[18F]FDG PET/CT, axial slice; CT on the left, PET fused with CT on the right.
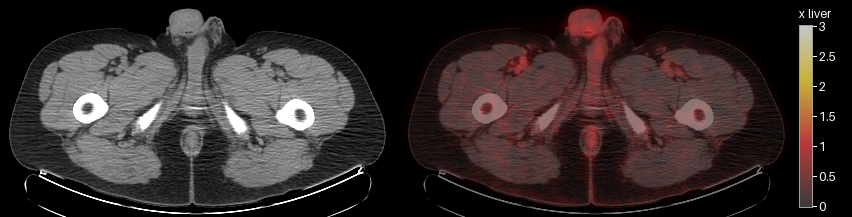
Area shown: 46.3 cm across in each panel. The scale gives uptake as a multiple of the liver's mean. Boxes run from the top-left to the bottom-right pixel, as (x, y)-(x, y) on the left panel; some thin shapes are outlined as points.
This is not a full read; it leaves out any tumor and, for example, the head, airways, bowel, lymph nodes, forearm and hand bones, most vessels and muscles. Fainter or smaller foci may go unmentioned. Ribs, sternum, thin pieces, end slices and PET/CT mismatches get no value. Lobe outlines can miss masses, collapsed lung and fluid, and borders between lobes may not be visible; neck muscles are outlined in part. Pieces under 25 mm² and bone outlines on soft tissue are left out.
Pelvis.
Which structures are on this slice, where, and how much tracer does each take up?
Structures:
- Left gluteus maximus: (229, 140)-(311, 184); mean uptake 0.2 times the liver's
- Right gluteus maximus: (68, 137)-(157, 181); mean uptake 0.2 times the liver's
- Left inferior pubic (ischiopubic) ramus and ischium: (225, 106)-(245, 133)
- Right inferior pubic (ischiopubic) ramus and ischium: (137, 105)-(159, 129)
- Left femur: (276, 99)-(314, 130); mean uptake 0.4 times the liver's
- Right femur: (73, 93)-(108, 123); mean uptake 0.4 times the liver's